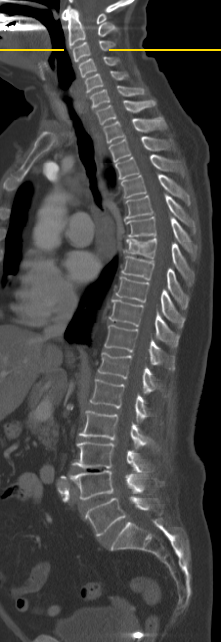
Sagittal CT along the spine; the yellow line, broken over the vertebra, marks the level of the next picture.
The slice is at C3.
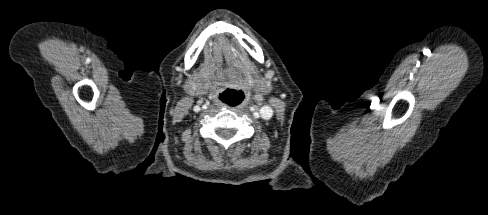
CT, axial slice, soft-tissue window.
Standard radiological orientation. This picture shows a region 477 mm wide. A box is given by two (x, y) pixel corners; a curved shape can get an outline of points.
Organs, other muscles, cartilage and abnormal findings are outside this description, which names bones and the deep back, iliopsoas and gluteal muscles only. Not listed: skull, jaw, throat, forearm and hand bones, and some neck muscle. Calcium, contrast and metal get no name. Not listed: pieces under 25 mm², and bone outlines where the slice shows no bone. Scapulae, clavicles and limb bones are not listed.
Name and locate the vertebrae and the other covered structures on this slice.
C3 vertebra: (200, 110)-(253, 148)